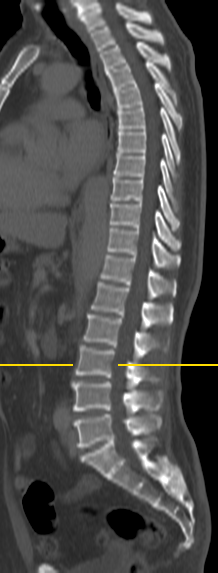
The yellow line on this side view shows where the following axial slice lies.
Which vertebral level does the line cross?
The line crosses the L3 vertebral body.
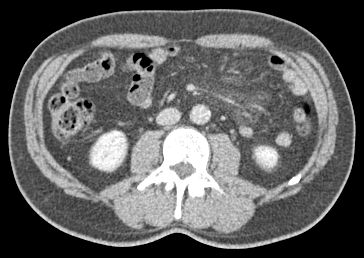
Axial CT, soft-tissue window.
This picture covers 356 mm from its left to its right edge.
Cross-sectional areas at the third lumbar vertebra:
Visceral fat: 187 cm², mean density -84 HU
Subcutaneous fat: 182 cm²
Skeletal muscle: 130 cm², mean density 43 HU